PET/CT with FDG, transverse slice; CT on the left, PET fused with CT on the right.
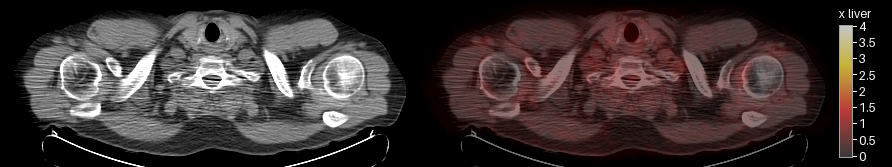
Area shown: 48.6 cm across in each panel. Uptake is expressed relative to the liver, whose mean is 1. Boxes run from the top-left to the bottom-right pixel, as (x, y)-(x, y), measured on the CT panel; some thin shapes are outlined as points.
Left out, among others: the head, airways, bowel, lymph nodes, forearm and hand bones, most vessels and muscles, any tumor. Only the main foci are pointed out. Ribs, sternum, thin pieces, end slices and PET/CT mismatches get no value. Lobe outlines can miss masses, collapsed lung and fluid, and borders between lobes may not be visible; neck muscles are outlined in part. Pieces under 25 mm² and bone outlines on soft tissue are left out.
Level of the lower cervical spine.
Outlined structures:
- Left thyroid lobe: (229, 29)-(236, 46)
- Right thyroid lobe: (184, 30)-(197, 49)
- Left deep back muscles (part): (216, 90)-(240, 115); mean uptake 0.4 times the liver's
- Right deep back muscles (part): (179, 89)-(205, 112); mean uptake 0.4 times the liver's
- Left clavicle: outline (265, 51) (273, 54) (280, 62) (287, 83) (293, 90) (291, 96) (279, 88) (264, 55); mean uptake 0.3 times the liver's
- Right clavicle: (117, 52)-(154, 97); mean uptake 0.4 times the liver's
- Left humerus: (323, 55)-(363, 99); mean uptake 0.1 times the liver's
- Right humerus: (60, 54)-(101, 101); mean uptake 0.2 times the liver's
- Left scapula: outline (306, 66) (312, 68) (309, 79) (311, 84) (314, 87) (322, 87) (327, 98) (306, 88) (296, 90) (302, 71) and (323, 111)-(346, 126); mean uptake 0.3 times the liver's
- Right scapula: (72, 100)-(99, 116) and (107, 58)-(123, 81); mean uptake 0.3 times the liver's
- Vertebrae (parts of two levels): (200, 56)-(222, 62) and (179, 66)-(243, 91)
- Right rib: (168, 72)-(180, 81)
- Left rib: (226, 63)-(259, 81)